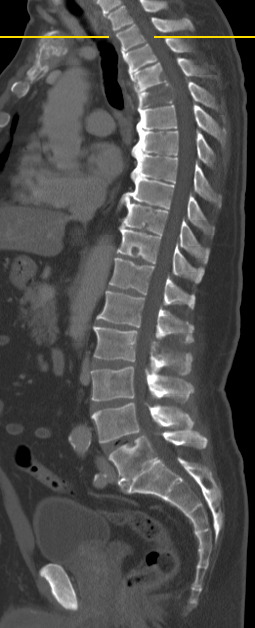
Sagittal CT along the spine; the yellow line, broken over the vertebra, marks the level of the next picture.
The line crosses the T2 vertebral body.
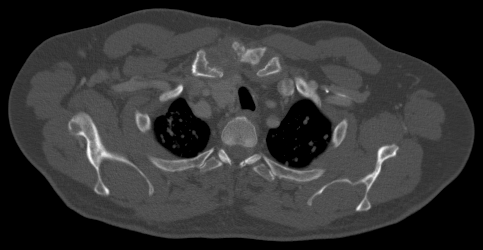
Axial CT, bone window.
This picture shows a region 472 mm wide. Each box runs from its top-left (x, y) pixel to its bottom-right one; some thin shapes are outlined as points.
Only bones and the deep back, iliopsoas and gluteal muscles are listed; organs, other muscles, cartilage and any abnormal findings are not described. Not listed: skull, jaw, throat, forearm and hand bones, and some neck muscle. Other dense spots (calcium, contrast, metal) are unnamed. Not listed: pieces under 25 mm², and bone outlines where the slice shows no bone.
On this slice:
- T2 vertebra: (220, 118) to (256, 146)
- Part of T3: (200, 150) to (230, 172) and (252, 164) to (273, 180) and (240, 155) to (259, 166)
- Left 1st rib: (294, 76) to (320, 104)
- Left 2nd rib: (331, 119) to (347, 146)
- Left 3rd rib: outline (259, 152) (291, 170) (323, 168) (324, 172) (320, 177) (307, 181) (279, 177)
- Right 1st rib: (159, 84) to (183, 100)
- Right 2nd rib: (134, 110) to (149, 130)
- Right 3rd rib: outline (216, 147) (200, 166) (180, 170) (161, 169) (148, 158) (149, 154) (165, 161) (187, 160)
- Sternum: (232, 42) to (266, 65)
- Left clavicle: (257, 55) to (283, 76)
- Right clavicle: (188, 50) to (222, 77)
- Left scapula: outline (391, 143) (398, 147) (397, 152) (383, 162) (369, 189) (369, 208) (356, 209) (365, 188) (347, 182) (330, 184) (309, 203) (313, 194) (326, 183) (340, 178) (354, 182) (370, 172) (379, 147)
- Right scapula: outline (80, 112) (92, 118) (111, 150) (126, 155) (148, 177) (153, 186) (150, 194) (146, 179) (134, 166) (115, 160) (104, 160) (100, 165) (100, 176) (108, 194) (95, 191) (97, 174) (86, 158) (85, 142) (68, 128) (71, 118)
- Left deep back muscles: (239, 171) to (272, 201)
- Right deep back muscles: (194, 168) to (229, 198)